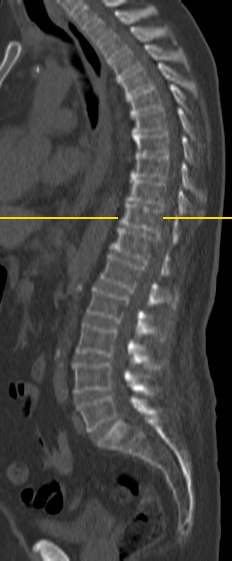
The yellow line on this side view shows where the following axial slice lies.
The line runs through the body of T11.
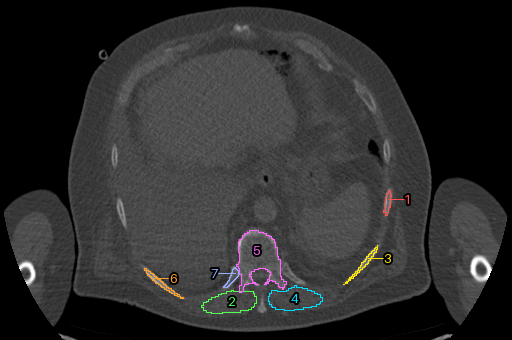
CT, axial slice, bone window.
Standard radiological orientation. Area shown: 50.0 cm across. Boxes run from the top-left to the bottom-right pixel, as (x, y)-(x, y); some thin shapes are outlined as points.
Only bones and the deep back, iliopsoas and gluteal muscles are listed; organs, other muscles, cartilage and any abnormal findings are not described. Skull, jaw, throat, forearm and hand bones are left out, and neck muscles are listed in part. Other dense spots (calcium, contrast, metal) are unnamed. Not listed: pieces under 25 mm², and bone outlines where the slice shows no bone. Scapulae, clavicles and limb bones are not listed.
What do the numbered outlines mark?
1: left 9th rib
2: right deep back muscles
3: left 10th rib
4: left deep back muscles
5: T11 vertebra
6: right 10th rib
7: right 11th rib
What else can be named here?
Part of T10: (258, 296)-(266, 312)
Left 7th rib: (355, 80)-(374, 113)
Left 8th rib: (383, 140)-(390, 163)
Left 11th rib: (282, 264)-(303, 283)
Right 8th rib: (112, 145)-(117, 167)
Right 9th rib: (117, 199)-(126, 227)